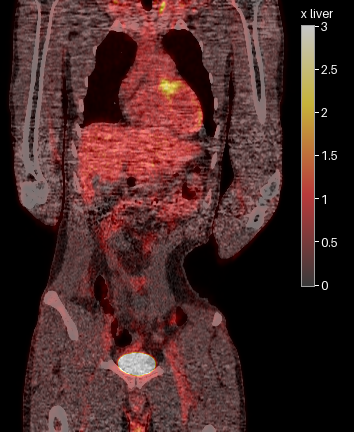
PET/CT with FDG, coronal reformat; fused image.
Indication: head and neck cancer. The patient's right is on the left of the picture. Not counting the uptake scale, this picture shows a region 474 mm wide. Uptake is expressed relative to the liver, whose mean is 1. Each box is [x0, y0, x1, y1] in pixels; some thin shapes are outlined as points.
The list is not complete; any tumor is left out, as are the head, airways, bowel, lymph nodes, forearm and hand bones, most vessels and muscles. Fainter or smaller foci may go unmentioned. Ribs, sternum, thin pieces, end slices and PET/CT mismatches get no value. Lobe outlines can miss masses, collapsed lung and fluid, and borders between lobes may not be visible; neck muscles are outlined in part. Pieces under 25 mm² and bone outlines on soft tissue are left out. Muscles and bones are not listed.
The plane lies in the front part of the trunk.
Urinary bladder [121, 362, 149, 372]: peak above 3 times the liver's mean, the top of the scale. Gallbladder at [96, 183, 104, 192]. Liver, [77, 124, 196, 208], here 1.0 times the whole liver's mean. Right middle lobe [84, 76, 121, 125]: mean uptake 0.2 times the liver's. Left upper lobe outline 171,31 186,32 198,47 199,62 207,75 208,91 212,103 211,122 214,131 211,137 206,134 204,129 203,116 201,115 201,107 197,97 179,75 178,70 175,68 175,63 171,61 163,49 162,40: mean uptake 0.2 times the liver's. Right upper lobe [92, 32, 135, 78]: mean uptake 0.2 times the liver's. The stomach is at [132, 167, 182, 195], mean uptake 0.5 times the liver's. Myocardium, outline 168,79 179,79 187,83 199,101 202,122 199,124 199,128 191,134 182,134 170,122 165,113 160,100 159,89 162,83, mean uptake 1.5 times the liver's. Right atrium [118, 69, 139, 97]: mean uptake 0.8 times the liver's. Left ventricle [170, 86, 197, 131]: mean uptake 0.9 times the liver's. Right ventricle, [126, 70, 181, 135], mean uptake 0.8 times the liver's. Aorta, [136, 47, 152, 78], mean uptake 0.8 times the liver's. Left external iliac or femoral artery: [168, 340, 176, 352]. Right external iliac artery: [102, 325, 107, 336]. Left external iliac or femoral vein, [163, 347, 177, 374], mean uptake 0.8 times the liver's. The right external iliac or femoral vein is at [103, 335, 110, 352]. Pulmonary artery, [157, 56, 173, 72], mean uptake 0.8 times the liver's.
On PET there is increased uptake at [118, 353, 155, 375], in or next to the urinary bladder (peak above 3 times the liver's mean, the top of the scale). The bladder's uptake reaches beyond its CT outline.
Focal uptake in the lower neck or upper chest, left of the midline, at [159, 1, 164, 14]: peak uptake 2.3 times the liver's mean.